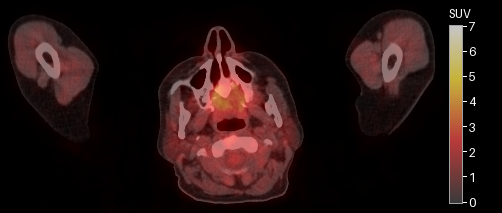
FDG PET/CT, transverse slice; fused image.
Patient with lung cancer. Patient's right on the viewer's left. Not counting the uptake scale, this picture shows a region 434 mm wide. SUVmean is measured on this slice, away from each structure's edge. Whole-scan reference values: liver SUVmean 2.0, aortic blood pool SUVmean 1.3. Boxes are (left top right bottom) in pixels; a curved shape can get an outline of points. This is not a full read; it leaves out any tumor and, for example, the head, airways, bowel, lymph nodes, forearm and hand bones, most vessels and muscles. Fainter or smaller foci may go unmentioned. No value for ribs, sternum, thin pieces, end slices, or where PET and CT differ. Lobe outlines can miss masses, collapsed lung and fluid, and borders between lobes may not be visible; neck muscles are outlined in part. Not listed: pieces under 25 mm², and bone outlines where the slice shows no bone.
Level of the upper cervical spine.
| Structure | Location | Uptake |
|---|---|---|
| left humerus | (382 42 401 82) | mean SUV 0.7 |
| right humerus | (35 41 59 78) | mean SUV 0.7 |
| cervical vertebrae (parts of two levels) | (243 137 257 152) and (224 137 243 148) and (212 140 223 156) and (264 140 271 145) and (198 149 206 155) | - |
There is a focus of increased uptake at the level of the upper neck, near the midline, in front of the spine (SUV up to 3.7 here), at (211 83 246 112).